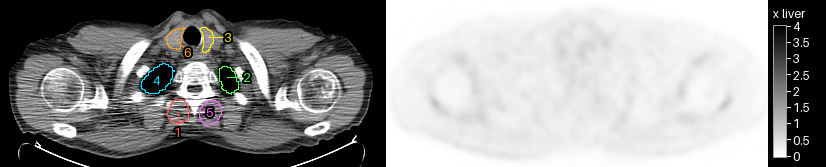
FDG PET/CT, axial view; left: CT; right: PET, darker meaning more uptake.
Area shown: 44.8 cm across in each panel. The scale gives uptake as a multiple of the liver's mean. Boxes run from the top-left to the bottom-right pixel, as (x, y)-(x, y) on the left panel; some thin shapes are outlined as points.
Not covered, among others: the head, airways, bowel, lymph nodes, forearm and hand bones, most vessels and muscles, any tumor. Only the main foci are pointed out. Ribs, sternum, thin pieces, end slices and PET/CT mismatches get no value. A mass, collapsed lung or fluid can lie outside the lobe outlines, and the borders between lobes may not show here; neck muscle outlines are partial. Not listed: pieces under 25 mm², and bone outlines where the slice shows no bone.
Lower neck and top of the chest.
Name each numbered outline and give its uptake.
1: right deep back muscles, mean uptake 0.3 times the liver's
2: left upper lobe
3: left thyroid lobe
4: right upper lobe
5: left deep back muscles, mean uptake 0.4 times the liver's
6: right thyroid lobe, mean uptake 0.5 times the liver's
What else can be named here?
Left clavicle: outline (242, 42) (249, 44) (262, 60) (268, 86) (267, 96) (263, 93) (255, 71) (241, 47)
Right clavicle: (122, 41)-(147, 77)
Left humerus: (297, 69)-(338, 113); mean uptake 0.1 times the liver's
Right humerus: (42, 68)-(84, 112); mean uptake 0.2 times the liver's
Left scapula: (274, 89)-(303, 111) and (305, 121)-(329, 135); mean uptake 0.4 times the liver's
Right scapula: (75, 88)-(108, 111) and (54, 122)-(75, 136); mean uptake 0.4 times the liver's
Vertebrae (parts of two levels): (182, 62)-(208, 73) and (177, 75)-(214, 113)
Right ribs: (137, 66)-(149, 76) and (171, 75)-(180, 83) and (133, 92)-(144, 101)
Left ribs: (234, 68)-(245, 82) and (211, 74)-(216, 81) and (234, 93)-(245, 103)